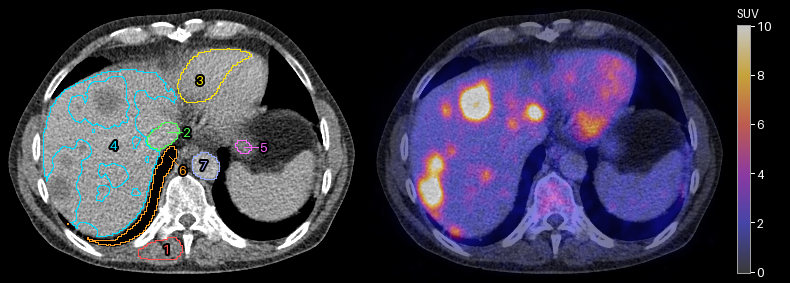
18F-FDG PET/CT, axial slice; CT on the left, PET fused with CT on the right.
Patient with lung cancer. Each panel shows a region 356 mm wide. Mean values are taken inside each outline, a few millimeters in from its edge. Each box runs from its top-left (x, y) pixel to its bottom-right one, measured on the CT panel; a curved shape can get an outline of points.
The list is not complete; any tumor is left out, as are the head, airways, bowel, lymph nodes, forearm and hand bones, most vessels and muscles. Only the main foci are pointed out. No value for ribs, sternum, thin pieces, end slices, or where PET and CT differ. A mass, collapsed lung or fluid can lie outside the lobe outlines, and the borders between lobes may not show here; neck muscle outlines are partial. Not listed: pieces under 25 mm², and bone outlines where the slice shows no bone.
Level of the lung bases and upper abdomen.
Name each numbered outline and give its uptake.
1: right deep back muscles, SUVmean 0.7
2: inferior vena cava, SUVmean 2.3
3: right ventricle, SUVmean 2.8
4: liver, SUVmean 2.1
5: stomach
6: right lower lobe
7: aorta, SUVmean 1.6
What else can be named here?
Left lower lobe: outline (220, 149) (226, 151) (228, 157) (222, 171) (223, 184) (232, 205) (241, 214) (257, 222) (277, 223) (297, 216) (304, 206) (311, 209) (306, 218) (280, 238) (253, 239) (233, 232) (213, 199) (213, 185) (221, 171) and (304, 114) to (316, 121); SUVmean 1.1
Right middle lobe: outline (100, 57) (106, 60) (103, 67) (76, 79) (55, 95) (56, 88) (76, 66) (84, 60)
Left upper lobe: (263, 51) to (314, 113); SUVmean 0.6
Spleen: (229, 151) to (314, 219); SUVmean 1.9
Myocardium: (207, 56) to (268, 133); SUVmean 4.2
Left ventricle: (237, 66) to (262, 96); SUVmean 4.0
Left deep back muscles: (192, 237) to (242, 261); SUVmean 0.8
Sternum: (167, 27) to (183, 41)
Vertebrae (parts of two levels): (161, 173) to (218, 239) and (182, 234) to (192, 252); SUVmean 3.0
Right ribs: (44, 71) to (65, 101) and (33, 134) to (39, 161) and (38, 180) to (48, 202) and outline (160, 212) (163, 222) (158, 230) (148, 241) (135, 246) (134, 242) (153, 223) and (66, 231) to (102, 255)
Left ribs: (287, 59) to (311, 88) and (321, 120) to (328, 150) and (323, 171) to (329, 193) and outline (213, 211) (230, 231) (245, 242) (245, 246) (232, 244) (221, 237) (210, 221) and (277, 223) to (308, 248)
There is increased uptake at (48, 144) to (87, 219), (90, 79) to (126, 124), (138, 99) to (163, 130), (72, 100) to (84, 117), (112, 169) to (124, 182) and (81, 225) to (93, 238) (highest among them: peak above SUV 10, the top of the scale).